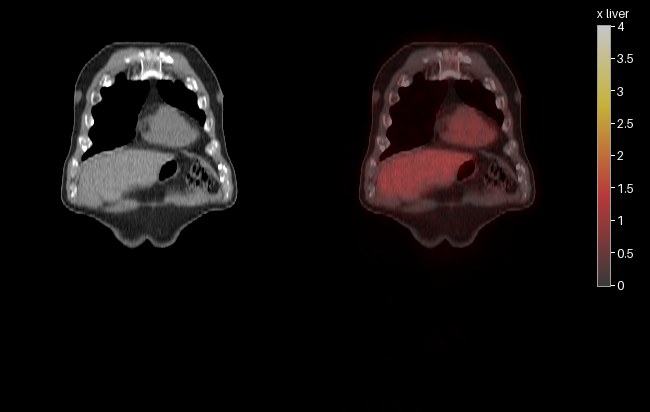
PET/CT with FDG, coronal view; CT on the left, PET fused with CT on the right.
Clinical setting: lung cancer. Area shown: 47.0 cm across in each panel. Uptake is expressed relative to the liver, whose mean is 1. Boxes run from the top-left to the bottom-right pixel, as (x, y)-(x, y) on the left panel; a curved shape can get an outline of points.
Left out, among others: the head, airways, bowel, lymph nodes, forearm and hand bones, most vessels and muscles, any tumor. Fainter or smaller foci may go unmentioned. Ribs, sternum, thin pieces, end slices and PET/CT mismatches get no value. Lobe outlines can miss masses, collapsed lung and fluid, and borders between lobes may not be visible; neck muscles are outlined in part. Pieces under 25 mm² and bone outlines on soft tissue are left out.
The plane lies in the front part of the trunk.
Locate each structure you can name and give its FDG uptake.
On this slice:
- Liver: (78, 150)-(173, 205); here 0.9 times the whole liver's mean
- Middle lobe of the right lung: (83, 106)-(140, 158); about 0.2 x liver
- Upper lobe of the left lung: (158, 81)-(204, 124); about 0.1 x liver
- Upper lobe of the right lung: (94, 75)-(148, 108); about 0.2 x liver
- Stomach with its contents: (154, 159)-(178, 183); about 0.4 x liver
- Right ventricle: (149, 106)-(194, 146); about 0.7 x liver
- Sternum: (141, 50)-(161, 77)
- Right ribs: (100, 78)-(104, 83) and (91, 94)-(99, 102) and (85, 115)-(91, 124)
- Left ribs: (199, 100)-(205, 105) and (205, 122)-(212, 130)